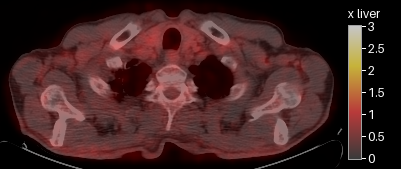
[18F]FDG PET/CT, axial slice; fused image.
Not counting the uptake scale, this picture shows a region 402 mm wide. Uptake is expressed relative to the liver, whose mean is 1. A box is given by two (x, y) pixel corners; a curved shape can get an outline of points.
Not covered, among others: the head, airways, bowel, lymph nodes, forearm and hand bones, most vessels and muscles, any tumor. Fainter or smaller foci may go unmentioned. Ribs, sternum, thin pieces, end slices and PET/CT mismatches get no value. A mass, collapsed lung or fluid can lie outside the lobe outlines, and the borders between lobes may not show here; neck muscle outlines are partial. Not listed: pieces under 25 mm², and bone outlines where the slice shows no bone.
Lower neck and top of the chest.
The left upper lobe is at (190, 57)-(230, 97), mean uptake 0.3 times the liver's. Right upper lobe: (113, 64)-(149, 93). Left thyroid lobe: (173, 25)-(193, 50). Right thyroid lobe at (151, 24)-(171, 51). Left deep back muscles (175, 106)-(200, 131): mean uptake 0.4 times the liver's. Right deep back muscles, (140, 104)-(165, 129), mean uptake 0.4 times the liver's. Left clavicle, (202, 21)-(229, 45), mean uptake 0.3 times the liver's. Right clavicle (110, 24)-(137, 50): mean uptake 0.4 times the liver's. Left humerus: (284, 80)-(301, 93). Left scapula outline (282, 82) (289, 89) (297, 91) (300, 100) (297, 105) (283, 109) (278, 114) (289, 133) (287, 141) (280, 144) (274, 140) (275, 117) (264, 114) (253, 118) (251, 110) (267, 102): mean uptake 0.4 times the liver's. The right scapula is at (41, 85)-(85, 145), mean uptake 0.4 times the liver's. The vertebrae (parts of two levels) are at (156, 64)-(186, 85) and outline (180, 84) (198, 101) (184, 103) (178, 108) (166, 129) (169, 119) (167, 109) (161, 103) (145, 98) (158, 86) (165, 85) (162, 94) (168, 100) (174, 100) (180, 94) (175, 86), mean uptake 0.5 times the liver's. Right ribs: (107, 58)-(123, 68) and (90, 78)-(109, 94) and (145, 81)-(154, 90). Left ribs at (221, 57)-(235, 69) and (186, 79)-(196, 93) and (228, 84)-(244, 100).